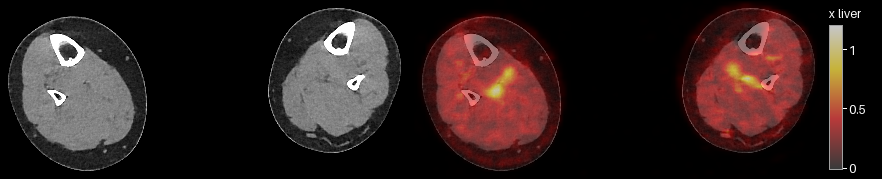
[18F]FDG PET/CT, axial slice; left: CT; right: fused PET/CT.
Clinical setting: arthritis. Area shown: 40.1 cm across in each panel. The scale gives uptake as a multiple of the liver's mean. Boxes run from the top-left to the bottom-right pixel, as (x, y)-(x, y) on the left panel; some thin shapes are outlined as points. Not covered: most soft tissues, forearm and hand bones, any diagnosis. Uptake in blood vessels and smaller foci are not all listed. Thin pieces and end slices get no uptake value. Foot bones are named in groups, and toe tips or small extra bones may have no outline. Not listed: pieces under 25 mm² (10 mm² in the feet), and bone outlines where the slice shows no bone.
The slice passes through the lower legs.
[{"structure": "left fibula", "location": "(348, 75)-(364, 90)"}, {"structure": "right fibula", "location": "(48, 90)-(64, 106)"}, {"structure": "left tibia", "location": "(325, 21)-(354, 55)", "uptake": "mean uptake 0.1 times the liver's"}, {"structure": "right tibia", "location": "(50, 33)-(84, 67)", "uptake": "mean uptake 0.2 times the liver's"}]